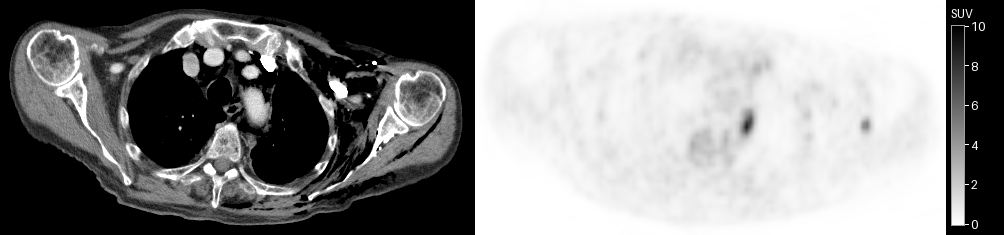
18F-FDG PET/CT, axial slice; left: CT; right: PET, darker meaning more uptake.
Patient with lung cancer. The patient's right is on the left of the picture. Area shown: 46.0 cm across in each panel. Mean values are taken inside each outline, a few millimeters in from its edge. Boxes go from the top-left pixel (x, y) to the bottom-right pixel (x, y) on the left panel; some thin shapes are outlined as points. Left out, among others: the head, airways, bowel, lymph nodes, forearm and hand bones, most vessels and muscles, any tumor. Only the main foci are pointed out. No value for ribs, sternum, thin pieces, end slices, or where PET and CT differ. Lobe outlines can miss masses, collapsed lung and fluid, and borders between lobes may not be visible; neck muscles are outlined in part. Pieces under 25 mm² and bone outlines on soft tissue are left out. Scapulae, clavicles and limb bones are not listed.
The slice passes through the chest.
The left upper lobe is at (252, 73) to (328, 183), SUVmean 0.6. Right upper lobe (129, 50) to (225, 167): SUVmean 0.6. The aorta is at (246, 93) to (265, 118). Left deep back muscles, (223, 182) to (249, 201), SUVmean 0.6. Right deep back muscles (179, 179) to (211, 201): SUVmean 0.8. Sternum at (205, 20) to (271, 42). Vertebrae (parts of two levels), (207, 125) to (240, 161) and (204, 163) to (214, 173) and (226, 168) to (237, 175) and (212, 174) to (237, 207) and (181, 174) to (200, 183), SUVmean 2.3. Right ribs: (162, 27) to (193, 52) and (129, 56) to (148, 78) and (121, 108) to (128, 127) and (127, 143) to (140, 159) and (156, 159) to (203, 179). The left ribs are at (287, 44) to (306, 80) and (319, 93) to (331, 113) and (329, 136) to (335, 150) and (315, 162) to (326, 173) and (240, 167) to (253, 182) and (255, 185) to (294, 193).
Focal uptake in the left lung field, in or next to the left upper lobe, at (265, 109) to (279, 137): peak SUV 8.6 in this picture. There is a focus of increased uptake at the level of the chest, 16 cm left of the midline (peak SUV 4.7 in this picture), at (386, 119) to (394, 130).